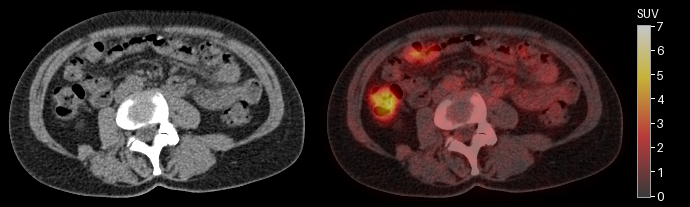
FDG PET/CT, axial view; left: CT; right: fused PET/CT.
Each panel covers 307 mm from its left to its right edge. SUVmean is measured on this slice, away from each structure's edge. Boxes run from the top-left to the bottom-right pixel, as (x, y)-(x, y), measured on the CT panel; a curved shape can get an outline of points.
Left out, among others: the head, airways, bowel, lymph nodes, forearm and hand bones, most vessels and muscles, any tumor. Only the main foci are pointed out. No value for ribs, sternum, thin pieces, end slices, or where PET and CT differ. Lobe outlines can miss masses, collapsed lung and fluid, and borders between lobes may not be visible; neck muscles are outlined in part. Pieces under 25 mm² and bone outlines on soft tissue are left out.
Abdomen.
On this slice:
- Aorta: (128, 76)-(142, 90)
- Inferior vena cava: (116, 85)-(127, 99)
- Left deep back muscles: (163, 139)-(212, 178); SUVmean 0.6
- Right deep back muscles: (93, 152)-(150, 182); SUVmean 0.6
- Left psoas: (165, 91)-(198, 125); SUVmean 0.8
- Right psoas: (97, 108)-(118, 145); SUVmean 0.7
- Vertebrae (parts of two levels): outline (157, 92) (167, 105) (167, 121) (173, 125) (178, 136) (175, 144) (167, 131) (159, 131) (158, 121) (149, 122) (156, 110) (153, 97) and (117, 102)-(139, 128) and outline (159, 134) (170, 137) (172, 144) (166, 142) (159, 149) (159, 173) (156, 175) (151, 159) (142, 151) (133, 150) (131, 146) (134, 142) (141, 142) (146, 148) (152, 148) (156, 145) (156, 137)
There is increased uptake at (56, 92)-(76, 112) (peak SUV 5.6 in this picture).